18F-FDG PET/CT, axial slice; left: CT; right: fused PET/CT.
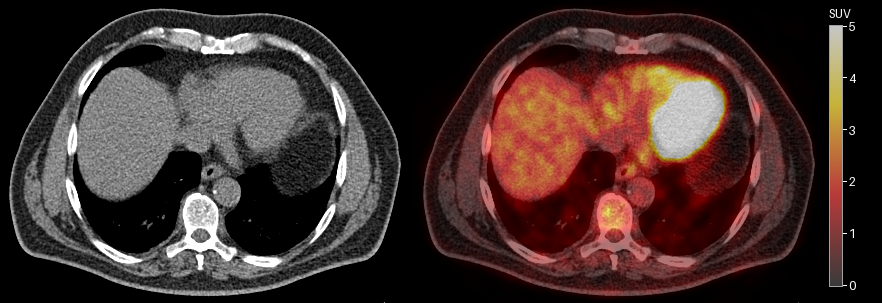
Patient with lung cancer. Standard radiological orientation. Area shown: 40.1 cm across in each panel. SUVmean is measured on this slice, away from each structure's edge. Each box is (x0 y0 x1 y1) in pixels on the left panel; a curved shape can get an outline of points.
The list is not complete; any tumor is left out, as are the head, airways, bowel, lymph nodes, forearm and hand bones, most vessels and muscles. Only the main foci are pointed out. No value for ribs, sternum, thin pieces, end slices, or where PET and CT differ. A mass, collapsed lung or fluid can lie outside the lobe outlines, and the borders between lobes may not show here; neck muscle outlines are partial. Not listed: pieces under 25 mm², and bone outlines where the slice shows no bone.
Level of the lung bases and upper abdomen.
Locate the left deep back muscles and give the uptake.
At (205 252 247 276); SUVmean about 0.8.
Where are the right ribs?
At (78 63 101 94) and (68 126 76 154) and (68 180 81 217) and outline 97,241 120,254 142,260 138,262 122,262 114,259 98,248 95,243.
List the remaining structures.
Right lower lobe: (74 152 201 253); SUVmean about 0.8, well below the liver
Liver: (78 67 176 197); SUVmean about 2.2
Right deep back muscles: (152 252 194 271); SUVmean about 0.9
Inferior vena cava: (177 126 210 153)
Sternum: (201 38 234 53)
Left ventricle: (252 97 290 136)
Aorta: (214 177 241 207); SUVmean about 1.4, below the liver
Vertebrae (parts of two levels): (167 194 231 259) and (197 254 202 265); SUVmean about 2.2
Right middle lobe: outline 139,46 156,46 164,54 158,59 114,66 99,78 85,97 95,75 112,58
Left ribs: (332 87 344 125) and (336 152 345 185) and (309 206 333 243) and (230 247 236 254) and (243 255 278 265)
Right ventricle: (197 66 290 122); SUVmean about 2.7, above the liver
Right atrium: (179 89 222 137); SUVmean about 2.4, similar to the liver
Myocardium: (229 81 305 154); over SUV 5, where the scale ends
Left lower lobe: (226 164 336 254); SUVmean about 0.8, well below the liver